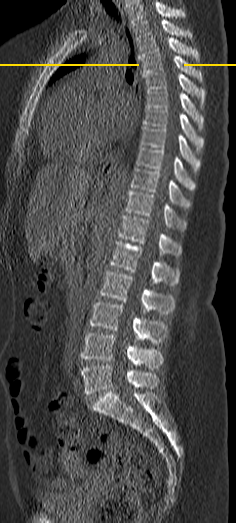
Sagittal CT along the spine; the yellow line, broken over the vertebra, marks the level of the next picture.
The line runs through the body of T4.
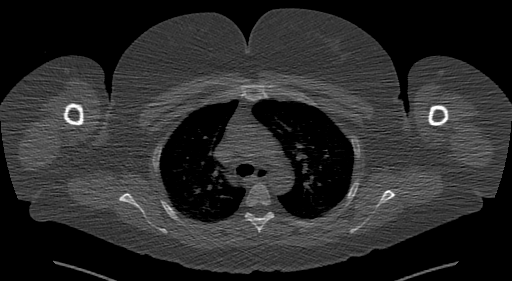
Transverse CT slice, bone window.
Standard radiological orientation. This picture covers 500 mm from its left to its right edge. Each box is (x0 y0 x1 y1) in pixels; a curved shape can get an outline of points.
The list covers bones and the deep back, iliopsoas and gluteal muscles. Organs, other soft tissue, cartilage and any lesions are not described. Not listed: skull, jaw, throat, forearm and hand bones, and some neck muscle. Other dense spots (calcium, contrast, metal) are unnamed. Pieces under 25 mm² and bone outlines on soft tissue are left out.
[{"structure": "T4 vertebra", "location": "(246 183 270 205) and (244 214 273 231)"}, {"structure": "left 2nd rib", "location": "(298 95 314 103)"}, {"structure": "left 3rd rib", "location": "(351 135 359 156)"}, {"structure": "left 4th rib", "location": "(346 180 359 205)"}, {"structure": "left 5th rib", "location": "(284 218 314 226)"}, {"structure": "right 3rd rib", "location": "(152 144 160 168)"}, {"structure": "right 4th rib", "location": "(160 200 179 220)"}, {"structure": "sternum", "location": "(239 83 268 100)"}, {"structure": "left humerus", "location": "(427 105 448 125)"}, {"structure": "right humerus", "location": "(63 103 84 125)"}, {"structure": "left scapula", "location": "(372 189 394 212) and (350 217 368 232)"}, {"structure": "right scapula", "location": "(119 192 166 232)"}, {"structure": "left deep back muscles", "location": "(263 221 290 239)"}, {"structure": "right deep back muscles", "location": "(229 221 256 239)"}]